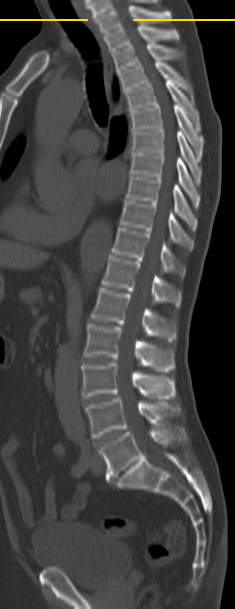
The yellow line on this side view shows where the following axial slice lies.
The slice is at T1.
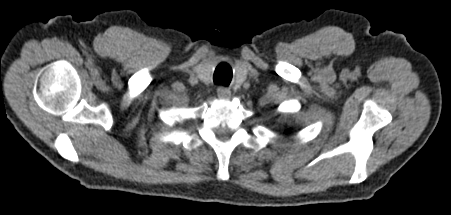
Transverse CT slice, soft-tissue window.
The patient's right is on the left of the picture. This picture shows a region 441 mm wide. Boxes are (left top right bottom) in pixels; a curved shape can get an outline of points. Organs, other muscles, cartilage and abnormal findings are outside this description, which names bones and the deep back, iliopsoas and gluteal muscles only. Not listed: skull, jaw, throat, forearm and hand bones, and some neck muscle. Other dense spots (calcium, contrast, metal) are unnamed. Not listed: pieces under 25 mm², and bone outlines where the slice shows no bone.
The T1 vertebra is at outline 200,129 207,129 223,143 232,137 239,138 240,142 228,157 227,179 217,176 220,168 217,152 201,137 and (204 101 240 126). Part of T2 at (234 129 262 150) and (183 135 200 148). Left rib 1 at (277 100 299 111) and (239 107 254 118). The left rib 2 is at (297 123 320 140) and (254 127 276 142). Right rib 1: (160 103 206 123). Right rib 2: (164 132 183 142). The left clavicle is at (275 61 300 82). Right clavicle: (128 68 151 99). Right humerus at (33 61 81 115). The left scapula is at outline 369,100 386,107 391,119 371,136 372,149 365,177 351,182 355,159 350,153 314,160 329,153 333,145 337,148 349,140 348,132. Right scapula: (61 98 111 129) and (54 134 77 161). The left paraspinal muscles are at (231 148 263 177). Right paraspinal muscles at (184 146 214 173).